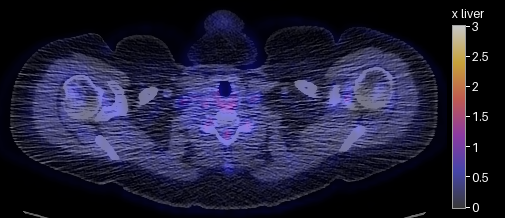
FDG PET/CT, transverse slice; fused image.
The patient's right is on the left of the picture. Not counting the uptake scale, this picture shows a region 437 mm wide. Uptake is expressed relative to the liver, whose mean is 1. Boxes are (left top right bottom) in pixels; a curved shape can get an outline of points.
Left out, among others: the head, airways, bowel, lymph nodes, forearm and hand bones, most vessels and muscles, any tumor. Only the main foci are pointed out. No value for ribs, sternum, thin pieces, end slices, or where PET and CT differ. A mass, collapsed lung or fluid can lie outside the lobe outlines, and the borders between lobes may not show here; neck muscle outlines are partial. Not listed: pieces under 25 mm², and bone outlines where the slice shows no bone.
Level of the lower cervical spine.
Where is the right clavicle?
At (138 86 157 105).
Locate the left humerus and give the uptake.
At (353 67 392 109); mean uptake 0.3 times the liver's.
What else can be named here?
Right humerus: (63 75 103 118); mean uptake 0.4 times the liver's
Cervical vertebrae (parts of two levels): (215 109 237 123) and (197 124 252 143)
Left clavicle: (295 80 317 97)
Left scapula: (327 84 358 110) and (340 126 366 150); mean uptake 0.5 times the liver's
Right scapula: (92 81 128 121) and (95 135 118 159); mean uptake 0.5 times the liver's
Right deep back muscles (part): (193 136 220 162); mean uptake 0.3 times the liver's
Left deep back muscles (part): (233 135 259 162); mean uptake 0.3 times the liver's